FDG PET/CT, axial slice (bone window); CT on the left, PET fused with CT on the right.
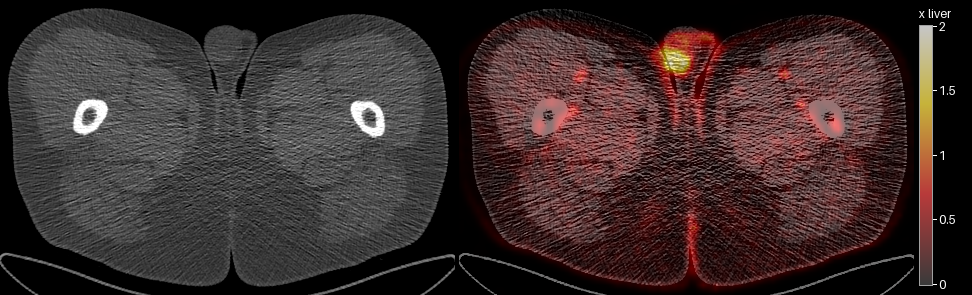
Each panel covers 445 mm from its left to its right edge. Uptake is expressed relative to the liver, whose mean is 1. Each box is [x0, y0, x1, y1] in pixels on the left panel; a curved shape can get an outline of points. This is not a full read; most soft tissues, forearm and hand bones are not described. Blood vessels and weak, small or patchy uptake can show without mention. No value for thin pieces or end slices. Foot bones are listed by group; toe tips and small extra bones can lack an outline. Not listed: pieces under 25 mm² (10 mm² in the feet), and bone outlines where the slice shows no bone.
Thighs.
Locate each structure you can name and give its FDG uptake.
| Structure | Location | Uptake |
|---|---|---|
| left gluteus maximus | [326, 156, 401, 236] | mean uptake 0.2 times the liver's |
| right gluteus maximus | [66, 170, 137, 235] | mean uptake 0.2 times the liver's |
| left femur | [350, 99, 385, 138] | mean uptake 0.3 times the liver's |
| right femur | [72, 97, 108, 135] | mean uptake 0.3 times the liver's |
There is a focus of increased uptake between the thighs (peak uptake 1.9 times the liver's mean), at [197, 34, 232, 75].